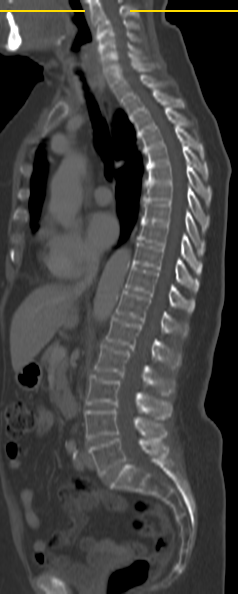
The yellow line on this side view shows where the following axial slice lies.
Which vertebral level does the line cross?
The slice is at C2.
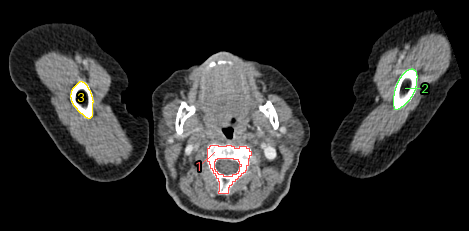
Transverse CT slice, soft-tissue window.
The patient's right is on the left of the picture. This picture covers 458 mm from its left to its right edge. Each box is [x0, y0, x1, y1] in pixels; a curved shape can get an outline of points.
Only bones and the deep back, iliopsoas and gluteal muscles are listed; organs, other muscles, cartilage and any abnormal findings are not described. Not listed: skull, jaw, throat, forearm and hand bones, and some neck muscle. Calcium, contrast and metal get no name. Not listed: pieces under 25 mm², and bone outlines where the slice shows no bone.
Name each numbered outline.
1: C2
2: left humerus
3: right humerus